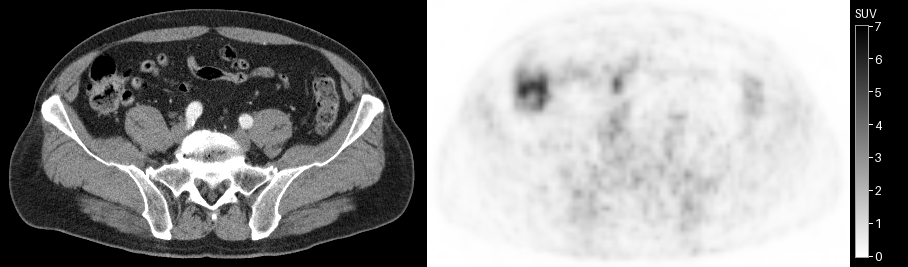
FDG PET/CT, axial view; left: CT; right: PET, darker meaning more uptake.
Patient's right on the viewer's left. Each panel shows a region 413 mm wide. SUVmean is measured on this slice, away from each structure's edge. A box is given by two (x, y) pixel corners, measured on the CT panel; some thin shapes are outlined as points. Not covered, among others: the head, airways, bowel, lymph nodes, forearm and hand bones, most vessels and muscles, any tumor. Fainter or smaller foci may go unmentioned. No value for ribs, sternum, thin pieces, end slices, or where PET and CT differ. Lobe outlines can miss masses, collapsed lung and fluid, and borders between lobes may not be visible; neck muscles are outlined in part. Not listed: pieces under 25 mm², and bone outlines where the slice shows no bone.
Pelvis.
| Structure | Location | Uptake |
|---|---|---|
| left iliac artery | (239, 114)-(252, 128) | - |
| right iliac artery | (186, 101)-(201, 123) | - |
| left iliac vein | (233, 131)-(251, 150) | - |
| right iliac vein | (170, 123)-(186, 142) | - |
| left paraspinal muscles | (218, 206)-(246, 239) | mean SUV 0.8 |
| right paraspinal muscles | (175, 206)-(208, 237) | mean SUV 0.7 |
| left gluteus maximus | (281, 200)-(351, 233) | mean SUV 0.5 |
| right gluteus maximus | (76, 197)-(143, 234) | mean SUV 0.5 |
| left gluteus medius | outline (375, 121) (380, 123) (382, 163) (374, 179) (333, 191) (295, 208) (284, 206) (284, 198) (299, 178) (334, 163) (364, 136) | mean SUV 0.6 |
| right gluteus medius | (41, 127)-(140, 206) | mean SUV 0.5 |
| left psoas muscle | (250, 111)-(291, 151) | mean SUV 0.7 |
| left iliacus muscle | outline (352, 109) (354, 117) (348, 134) (331, 153) (291, 165) (279, 163) (282, 155) (292, 147) (315, 144) (328, 138) | mean SUV 0.7 |
| right iliopsoas muscle | (73, 106)-(169, 163) | mean SUV 0.7 |
| left iliac bone | outline (364, 94) (380, 100) (383, 110) (375, 114) (360, 136) (329, 162) (301, 171) (281, 194) (277, 206) (280, 219) (274, 230) (268, 236) (253, 239) (249, 223) (256, 198) (276, 172) (325, 160) (334, 154) (349, 134) | mean SUV 1.3 |
| right iliac bone | outline (55, 94) (74, 130) (90, 149) (109, 160) (132, 164) (157, 187) (165, 198) (171, 218) (169, 239) (152, 233) (149, 221) (142, 216) (146, 208) (144, 198) (138, 184) (126, 171) (96, 159) (45, 119) (42, 103) | mean SUV 1.3 |
| sacrum | (146, 155)-(275, 219) | mean SUV 1.4 |
| vertebra | (182, 131)-(234, 151) | - |
There is also increased uptake at (92, 79)-(118, 104) (SUV up to 5.6 here), outside the named organs.